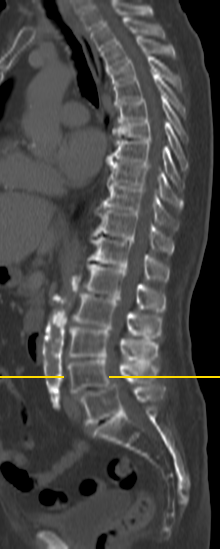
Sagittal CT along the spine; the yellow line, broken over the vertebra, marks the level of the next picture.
The slice is at L4.
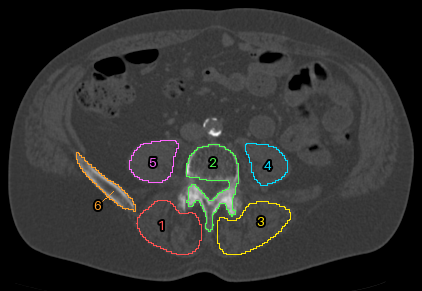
CT, axial slice, bone window.
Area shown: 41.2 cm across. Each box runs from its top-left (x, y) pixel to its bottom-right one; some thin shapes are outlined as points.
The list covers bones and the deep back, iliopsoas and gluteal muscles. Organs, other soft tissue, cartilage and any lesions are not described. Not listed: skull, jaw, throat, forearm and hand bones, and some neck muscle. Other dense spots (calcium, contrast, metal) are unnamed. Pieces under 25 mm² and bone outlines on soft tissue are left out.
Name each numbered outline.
1: right deep back muscles
2: L4 vertebra
3: left deep back muscles
4: left psoas
5: right psoas
6: right ilium
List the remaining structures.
Part of L5: (177, 193) to (185, 209) and (233, 198) to (241, 211)